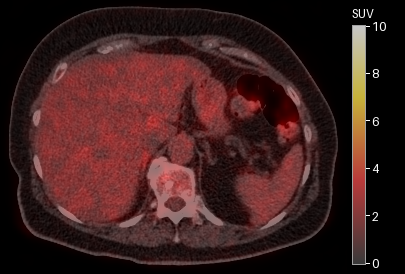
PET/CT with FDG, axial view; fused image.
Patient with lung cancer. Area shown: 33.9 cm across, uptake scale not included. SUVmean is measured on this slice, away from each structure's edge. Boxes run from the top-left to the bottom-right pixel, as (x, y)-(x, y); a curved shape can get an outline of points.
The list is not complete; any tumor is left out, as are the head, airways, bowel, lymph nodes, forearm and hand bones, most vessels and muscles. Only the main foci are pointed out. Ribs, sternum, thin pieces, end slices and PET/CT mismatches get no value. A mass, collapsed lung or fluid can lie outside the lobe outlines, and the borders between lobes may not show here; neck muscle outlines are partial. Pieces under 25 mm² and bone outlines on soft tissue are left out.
The slice passes through the abdomen.
On this slice:
- Left adrenal gland: (203, 142)-(215, 164)
- Right adrenal gland: (140, 159)-(145, 173)
- Liver: (36, 51)-(210, 220); SUVmean 2.2
- Spleen: (236, 144)-(302, 223); SUVmean 2.0
- Stomach: (191, 76)-(229, 135); SUVmean 2.4
- Aorta: (168, 136)-(193, 163); SUVmean 1.9
- Inferior vena cava: (146, 136)-(161, 149)
- Portal and splenic vein: (236, 144)-(252, 163)
- Left deep back muscles: (182, 222)-(235, 246); SUVmean 0.8
- Right deep back muscles: (116, 221)-(172, 243); SUVmean 0.8
- Vertebra: (148, 157)-(201, 223); SUVmean 2.2
- Right ribs: (54, 64)-(65, 81) and (34, 110)-(39, 124) and (34, 154)-(41, 176) and (57, 205)-(79, 221) and (119, 216)-(141, 226)
- Left ribs: (287, 87)-(299, 103) and (305, 125)-(310, 140) and (303, 164)-(309, 183) and (196, 198)-(224, 224) and (262, 211)-(286, 227)